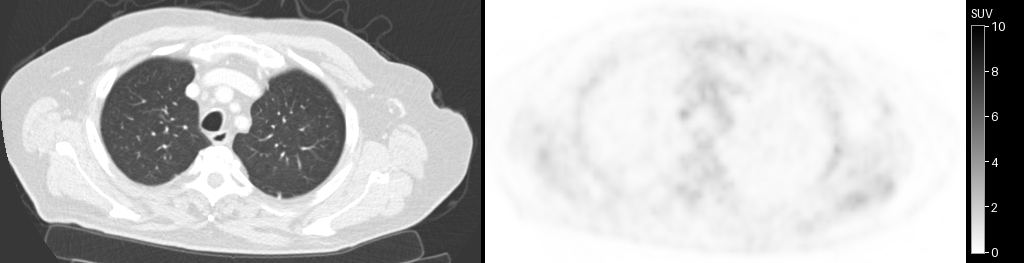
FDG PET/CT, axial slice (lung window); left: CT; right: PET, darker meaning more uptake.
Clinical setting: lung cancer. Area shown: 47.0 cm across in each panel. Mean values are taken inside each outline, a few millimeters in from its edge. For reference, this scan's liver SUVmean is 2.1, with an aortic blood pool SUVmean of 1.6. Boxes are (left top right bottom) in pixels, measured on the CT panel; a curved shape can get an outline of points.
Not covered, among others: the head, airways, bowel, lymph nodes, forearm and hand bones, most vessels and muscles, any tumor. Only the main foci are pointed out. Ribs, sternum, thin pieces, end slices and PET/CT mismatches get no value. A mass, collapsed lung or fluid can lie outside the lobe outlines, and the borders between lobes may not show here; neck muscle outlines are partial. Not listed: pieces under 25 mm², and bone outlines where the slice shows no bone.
Chest.
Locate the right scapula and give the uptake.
Outline 60,142 70,145 79,167 100,191 128,208 136,217 111,215 111,202 88,182 72,157 58,152 56,145; mean SUV 0.9.
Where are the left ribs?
At (289 51 322 75) and (275 54 283 65) and (346 106 357 145) and (232 162 250 190) and outline 348,165 350,167 342,181 325,198 314,202 318,196 318,191.
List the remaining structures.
Upper lobe of the right lung: (100 56 210 186); mean SUV 0.3, well below the liver
Upper lobe of the left lung: (232 68 345 196); mean SUV 0.3, well below the liver
Right paraspinal muscles: (174 191 208 218); mean SUV 0.7
Sternum: (205 35 263 62)
Right ribs: (152 45 182 53) and (97 70 116 98) and outline 87,120 93,123 111,175 106,172 92,149 87,133 and (192 159 200 171)
Left scapula: outline 374,171 387,174 387,180 373,182 358,201 335,216 329,223 331,233 304,231 316,220 330,216 356,200; mean SUV 1.1
Left paraspinal muscles: (217 196 253 221); mean SUV 0.6
Vertebrae (parts of two levels): (204 146 231 159) and outline 204,160 228,166 228,175 247,195 224,193 212,204 200,190 194,187 184,189 186,183 200,176; mean SUV 1.1
Lower lobe of the left lung: (257 187 291 198)